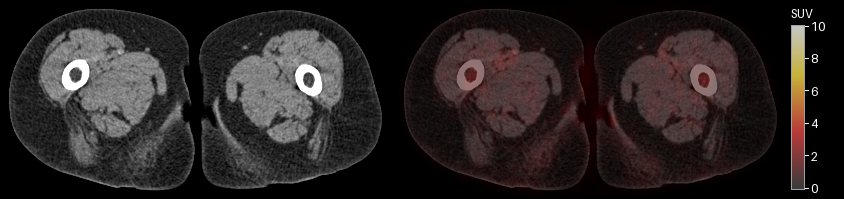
PET/CT with FDG, axial view; CT on the left, PET fused with CT on the right.
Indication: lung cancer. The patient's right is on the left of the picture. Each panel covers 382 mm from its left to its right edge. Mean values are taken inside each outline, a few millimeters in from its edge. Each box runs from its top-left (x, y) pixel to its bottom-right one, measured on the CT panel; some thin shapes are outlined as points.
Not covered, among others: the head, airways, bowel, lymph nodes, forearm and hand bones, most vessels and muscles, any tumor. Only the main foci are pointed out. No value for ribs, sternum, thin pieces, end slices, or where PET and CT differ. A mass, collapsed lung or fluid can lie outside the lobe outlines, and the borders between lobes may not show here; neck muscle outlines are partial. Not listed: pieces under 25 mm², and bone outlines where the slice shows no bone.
Level of the upper thighs, below the pelvic bones.
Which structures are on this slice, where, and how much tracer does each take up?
[{"structure": "left femur", "location": "(295, 64) to (321, 95)", "uptake": "mean SUV 1.1"}, {"structure": "right femur", "location": "(62, 59) to (89, 90)", "uptake": "mean SUV 1.2"}]